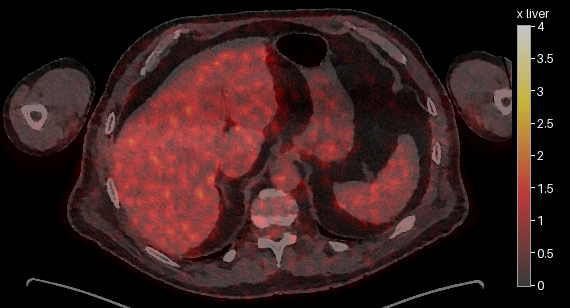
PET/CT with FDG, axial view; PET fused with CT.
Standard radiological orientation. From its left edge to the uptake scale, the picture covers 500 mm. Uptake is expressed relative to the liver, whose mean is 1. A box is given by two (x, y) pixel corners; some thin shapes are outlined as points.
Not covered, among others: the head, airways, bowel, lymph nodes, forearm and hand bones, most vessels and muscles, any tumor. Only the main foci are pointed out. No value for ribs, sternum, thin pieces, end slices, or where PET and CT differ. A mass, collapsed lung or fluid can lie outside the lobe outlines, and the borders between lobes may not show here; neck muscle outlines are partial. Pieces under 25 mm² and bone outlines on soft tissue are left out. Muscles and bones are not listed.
Abdominal level.
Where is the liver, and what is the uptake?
At (112, 36)-(275, 254); mean uptake on this slice 1.0 times the whole liver's mean.
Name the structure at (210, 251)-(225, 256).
Right lower lobe.
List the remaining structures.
Stomach: (267, 31)-(354, 159); mean uptake 0.4 times the liver's
Portal and splenic vein: (212, 91)-(226, 137)
Right adrenal gland: (219, 178)-(228, 207)
Spleen: (335, 134)-(420, 222); mean uptake 0.8 times the liver's
Aorta: (270, 160)-(300, 190); mean uptake 0.9 times the liver's
Inferior vena cava: (221, 154)-(254, 176); mean uptake 0.9 times the liver's